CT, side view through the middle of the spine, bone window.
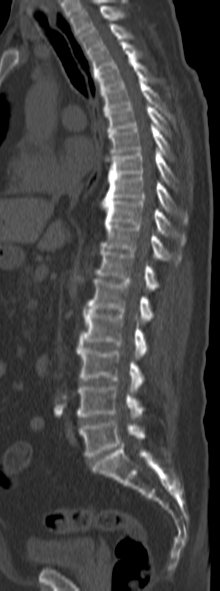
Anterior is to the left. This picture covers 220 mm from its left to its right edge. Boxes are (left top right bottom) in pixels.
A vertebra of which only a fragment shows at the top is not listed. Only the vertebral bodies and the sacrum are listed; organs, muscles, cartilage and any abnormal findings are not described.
C7 at (63 0 79 12) (only partly shown). The T1 vertebra is at (71 13 89 31). T2 at (80 30 101 49). T3: (92 50 111 68). The T4 vertebra is at (97 69 120 89). T5 at (104 89 128 107). T6 at (109 109 134 129). T7 at (110 132 139 152). T8: (111 156 142 176). T9 at (110 177 142 197). T10 at (107 201 142 224). The T11 vertebra is at (109 225 137 248). T12: (100 252 133 277). The L1 vertebra is at (92 280 127 308). L2 at (86 314 122 341). The L3 vertebra is at (81 348 117 377). The L4 vertebra is at (78 387 114 416). L5: (81 423 118 455). Sacrum and coccyx: (92 444 187 572).